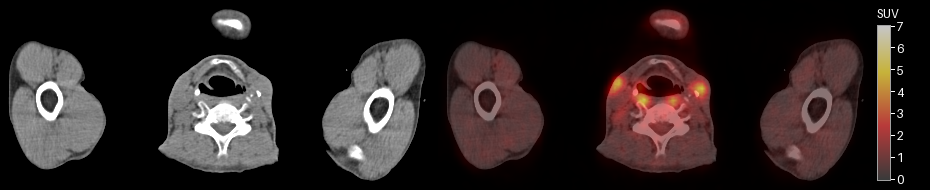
18F-FDG PET/CT, axial view; left: CT; right: fused PET/CT.
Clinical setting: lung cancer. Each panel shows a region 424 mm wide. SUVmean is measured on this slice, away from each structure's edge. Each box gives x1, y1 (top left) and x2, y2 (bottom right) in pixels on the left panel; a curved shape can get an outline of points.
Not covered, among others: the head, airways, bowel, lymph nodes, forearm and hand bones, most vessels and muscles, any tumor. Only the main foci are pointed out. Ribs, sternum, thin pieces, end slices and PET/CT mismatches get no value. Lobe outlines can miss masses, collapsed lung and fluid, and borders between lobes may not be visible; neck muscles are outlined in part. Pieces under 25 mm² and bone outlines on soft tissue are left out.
The slice passes through the lower neck.
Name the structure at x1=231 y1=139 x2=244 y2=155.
Left deep back muscles (part).
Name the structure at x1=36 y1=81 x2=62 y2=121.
Right humerus, SUVmean about 0.5.
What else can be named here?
Cervical vertebra: x1=192 y1=101 x2=251 y2=156; SUVmean about 1.7
Left scapula: x1=349 y1=146 x2=363 y2=160
Right deep back muscles (part): x1=193 y1=141 x2=210 y2=155
Left humerus: x1=364 y1=87 x2=393 y2=134; SUVmean about 0.4
There is a focus of increased uptake in the lower neck, right of the midline, next to the spine (peak SUV 5.3 in this picture), at x1=195 y1=83 x2=212 y2=106. There is a focus of increased uptake in the lower neck, left of the midline, in front of the spine (peak SUV 5.0 in this picture), at x1=253 y1=82 x2=268 y2=97. There is a focus of increased uptake in the lower neck, far right of the midline (peak SUV 4.7 in this picture), at x1=172 y1=77 x2=185 y2=93. Focal uptake in the lower neck, left of the midline, next to the spine, at x1=229 y1=95 x2=242 y2=107: peak SUV 4.3 in this picture.